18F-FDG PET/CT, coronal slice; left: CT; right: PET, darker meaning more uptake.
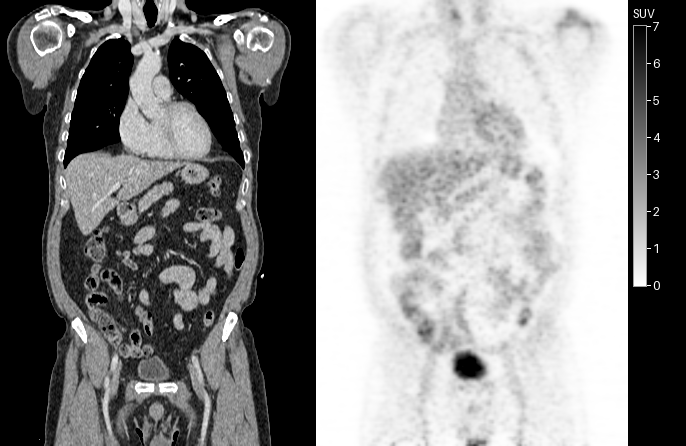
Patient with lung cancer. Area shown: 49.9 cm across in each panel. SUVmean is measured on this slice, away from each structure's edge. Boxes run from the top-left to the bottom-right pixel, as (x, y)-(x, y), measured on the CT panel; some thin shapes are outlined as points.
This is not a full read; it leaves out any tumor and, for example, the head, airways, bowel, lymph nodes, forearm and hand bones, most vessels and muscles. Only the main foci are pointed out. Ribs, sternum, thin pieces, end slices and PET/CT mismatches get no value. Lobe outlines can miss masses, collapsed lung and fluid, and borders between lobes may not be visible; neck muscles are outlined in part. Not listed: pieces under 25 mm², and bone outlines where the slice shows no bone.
The plane lies in the front part of the trunk.
[{"structure": "urinary bladder", "location": "(138, 356)-(168, 381)", "uptake": "peak above SUV 7, the top of the scale"}, {"structure": "liver", "location": "(65, 152)-(185, 235)", "uptake": "SUVmean 2.3"}, {"structure": "left lower lobe", "location": "(237, 159)-(243, 168)"}, {"structure": "right middle lobe", "location": "(63, 96)-(126, 162)", "uptake": "SUVmean 0.4, well below the liver"}, {"structure": "left upper lobe", "location": "(168, 39)-(243, 158)", "uptake": "SUVmean 0.4, well below the liver"}, {"structure": "right upper lobe", "location": "(76, 37)-(131, 98)", "uptake": "SUVmean 0.4, well below the liver"}, {"structure": "pancreas", "location": "(138, 182)-(173, 213)", "uptake": "SUVmean 2.0, similar to the liver"}, {"structure": "stomach", "location": "(181, 163)-(208, 183) and (120, 206)-(137, 224)", "uptake": "SUVmean 1.9, below the liver"}, {"structure": "left thyroid lobe", "location": "(157, 0)-(165, 21)"}, {"structure": "right thyroid lobe", "location": "(132, 0)-(145, 31)"}, {"structure": "myocardium", "location": "outline (171, 101) (187, 101) (203, 116) (212, 137) (210, 149) (205, 155) (199, 158) (183, 158) (182, 156) (174, 155) (169, 149) (158, 122) (165, 119) (167, 115) (165, 107)", "uptake": "SUVmean 1.9, below the liver"}, {"structure": "right atrium", "location": "(118, 99)-(150, 153)", "uptake": "SUVmean 1.3, below the liver"}, {"structure": "left ventricle", "location": "(173, 109)-(205, 153) and (158, 111)-(166, 121)", "uptake": "SUVmean 1.8, below the liver"}, {"structure": "right ventricle", "location": "(143, 122)-(174, 158)", "uptake": "SUVmean 1.3, below the liver"}, {"structure": "aorta", "location": "(129, 52)-(161, 117)", "uptake": "SUVmean 1.6, below the liver"}, {"structure": "left external iliac or femoral artery", "location": "outline (192, 354) (196, 356) (196, 361) (199, 365) (199, 372) (201, 373) (201, 381) (197, 376) (197, 369) (195, 365) (192, 363)"}, {"structure": "right external iliac or femoral artery", "location": "(110, 354)-(117, 370)"}, {"structure": "right femoral artery", "location": "(104, 377)-(107, 387)"}, {"structure": "left external iliac or femoral vein", "location": "(188, 364)-(199, 389)", "uptake": "SUVmean 1.1, below the liver"}, {"structure": "right external iliac or femoral vein", "location": "(110, 362)-(121, 391)"}, {"structure": "portal and splenic vein", "location": "(110, 182)-(120, 192)"}, {"structure": "pulmonary artery", "location": "(152, 75)-(170, 98)", "uptake": "SUVmean 1.6, below the liver"}, {"structure": "left gluteus minimus", "location": "(230, 328)-(234, 334)"}, {"structure": "left iliopsoas", "location": "(200, 319)-(224, 389)", "uptake": "SUVmean 0.8"}, {"structure": "right iliopsoas", "location": "(87, 330)-(109, 387)", "uptake": "SUVmean 0.8"}, {"structure": "left ilium", "location": "(221, 311)-(236, 340)", "uptake": "SUVmean 1.2"}, {"structure": "left pubic bone near the pubic tubercle", "location": "(158, 382)-(176, 393)", "uptake": "SUVmean 1.2"}, {"structure": "right ilium", "location": "(71, 317)-(86, 342)", "uptake": "SUVmean 1.1"}, {"structure": "right pubic bone near the pubic tubercle", "location": "(135, 382)-(153, 393)", "uptake": "SUVmean 1.4"}, {"structure": "left clavicle", "location": "(214, 15)-(230, 25)"}, {"structure": "right clavicle", "location": "(51, 6)-(90, 21)", "uptake": "SUVmean 0.4"}, {"structure": "left humerus", "location": "(246, 26)-(273, 51)", "uptake": "SUVmean 0.6"}, {"structure": "right humerus", "location": "(30, 21)-(61, 55)", "uptake": "SUVmean 0.5"}, {"structure": "left scapula", "location": "(234, 30)-(243, 42) and (261, 17)-(266, 21)", "uptake": "SUVmean 1.0"}, {"structure": "right scapula", "location": "(35, 9)-(50, 21) and (67, 24)-(73, 36)", "uptake": "SUVmean 0.7"}, {"structure": "right ribs", "location": "(106, 34)-(119, 38) and (90, 49)-(95, 57) and (79, 69)-(83, 78) and (71, 90)-(76, 100) and (65, 112)-(70, 123) and (62, 131)-(67, 140) and (58, 148)-(64, 160) and (60, 176)-(64, 186) and (61, 199)-(62, 203)"}, {"structure": "left ribs", "location": "(180, 34)-(194, 44) and (204, 49)-(211, 59) and (218, 69)-(222, 80) and (227, 94)-(231, 102) and (233, 114)-(237, 123) and (238, 131)-(243, 140) and (244, 150)-(248, 160) and (243, 178)-(246, 192)"}]
Focal uptake in the region below the hip bones, near the midline, at (152, 444)-(160, 445): peak SUV 5.3 in this picture. There is a focus of increased uptake in the right thyroid lobe (peak SUV 3.6 in this picture), at (136, 11)-(142, 18). Focal uptake at the level of the lower neck or upper chest, 17 cm left of the midline, at (251, 13)-(258, 18): peak SUV 3.0 in this picture. Focal uptake at the level of the lower neck or upper chest, 19 cm left of the midline, at (268, 22)-(273, 25): peak SUV 3.0 in this picture.
Further areas of uptake in the abdomen or pelvis: (102, 328)-(114, 334); peak SUV 4.9 in this picture.